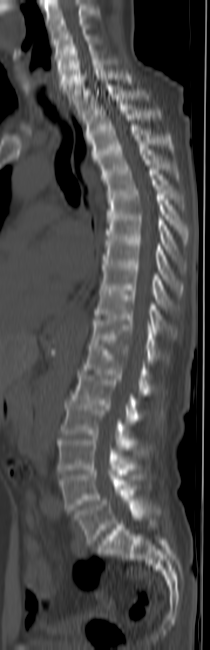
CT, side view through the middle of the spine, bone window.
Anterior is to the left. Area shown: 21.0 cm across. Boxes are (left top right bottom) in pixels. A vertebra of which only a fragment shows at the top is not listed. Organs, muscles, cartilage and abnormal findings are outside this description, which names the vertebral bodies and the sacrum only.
The vertebral bodies shown are:
- C2: (45 0 64 24) (only partly shown)
- C3: (50 24 66 39)
- C4: (55 35 73 54)
- C5: (57 50 76 69)
- C6: (60 65 80 84)
- C7: (63 80 85 99)
- T1: (76 95 96 114)
- T2: (84 110 109 131)
- T3: (92 130 117 154)
- T4: (97 153 126 174)
- T5: (104 170 133 194)
- T6: (111 194 140 214)
- T7: (110 215 140 239)
- T8: (107 240 139 259)
- T9: (102 265 136 289)
- T10: (97 290 134 319)
- T11: (94 323 132 351)
- T12: (87 350 126 374)
- L1: (74 375 114 404)
- L2: (63 405 102 434)
- L3: (60 440 94 469)
- L4: (61 475 98 509)
- L5: (79 504 114 539)
- Sacrum and coccyx: (99 520 178 639)